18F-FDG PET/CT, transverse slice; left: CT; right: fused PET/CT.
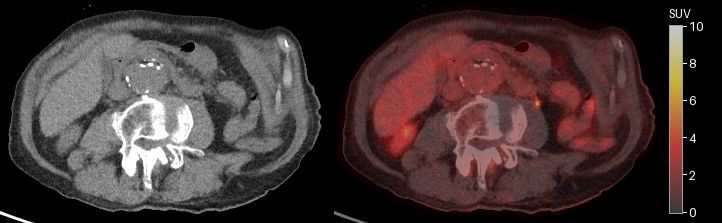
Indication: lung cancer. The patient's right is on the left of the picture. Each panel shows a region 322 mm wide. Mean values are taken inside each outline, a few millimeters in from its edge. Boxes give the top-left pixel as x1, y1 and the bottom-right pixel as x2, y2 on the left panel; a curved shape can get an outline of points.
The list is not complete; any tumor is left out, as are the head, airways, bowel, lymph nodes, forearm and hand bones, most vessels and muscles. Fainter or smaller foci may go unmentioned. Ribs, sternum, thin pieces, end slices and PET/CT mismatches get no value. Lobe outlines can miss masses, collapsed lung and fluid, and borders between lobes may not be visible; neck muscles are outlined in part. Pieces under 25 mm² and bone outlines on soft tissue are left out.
The slice passes through the abdomen.
Gallbladder at x1=102 y1=58 x2=112 y2=74. The right kidney is at x1=56 y1=124 x2=81 y2=153, SUVmean 3.8. Liver, x1=39 y1=34 x2=138 y2=134, SUVmean 2.4. Aorta, x1=127 y1=63 x2=166 y2=91, SUVmean 2.0. Inferior vena cava x1=108 y1=80 x2=129 y2=99: SUVmean 1.9. Left deep back muscles, x1=156 y1=159 x2=218 y2=200, SUVmean 0.8. Right deep back muscles x1=79 y1=168 x2=143 y2=202: SUVmean 0.8. The left psoas is at x1=190 y1=102 x2=212 y2=146, SUVmean 0.7. The right psoas is at x1=81 y1=114 x2=112 y2=157, SUVmean 0.8. Vertebrae (parts of three levels), x1=113 y1=98 x2=166 y2=187 and x1=173 y1=107 x2=192 y2=142 and outline 170,144 185,145 201,151 202,154 198,155 183,150 181,154 182,163 180,166 175,167 175,157 167,146 and x1=130 y1=157 x2=137 y2=171, SUVmean 1.4.
On PET there is increased uptake at x1=68 y1=127 x2=75 y2=135, in or next to the right kidney (peak SUV 4.9 in this picture).
Further areas of uptake in the abdomen or pelvis: x1=201 y1=100 x2=205 y2=105; peak SUV 6.2 in this picture.